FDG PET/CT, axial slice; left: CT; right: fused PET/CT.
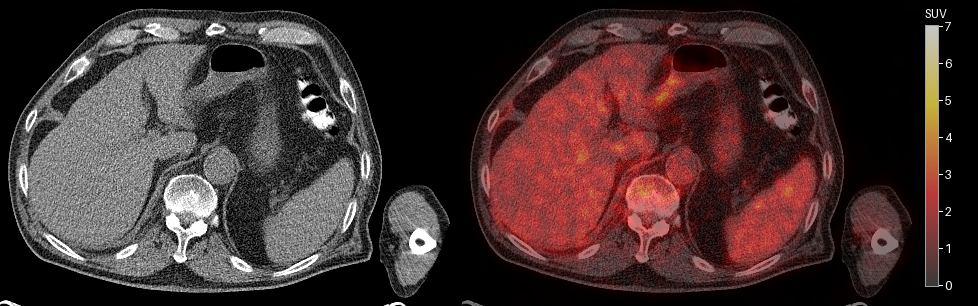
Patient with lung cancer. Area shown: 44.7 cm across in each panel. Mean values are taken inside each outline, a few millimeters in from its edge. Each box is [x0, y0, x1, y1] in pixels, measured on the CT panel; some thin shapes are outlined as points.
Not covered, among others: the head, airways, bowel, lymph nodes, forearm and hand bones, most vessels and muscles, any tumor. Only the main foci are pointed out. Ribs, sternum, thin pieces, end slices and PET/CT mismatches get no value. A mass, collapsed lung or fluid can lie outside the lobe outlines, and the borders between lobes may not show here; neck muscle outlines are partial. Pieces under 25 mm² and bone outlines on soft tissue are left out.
Abdominal level.
[{"structure": "liver", "location": "[29, 43, 204, 247]", "uptake": "mean SUV 2.0"}, {"structure": "spleen", "location": "[265, 158, 353, 264]", "uptake": "mean SUV 2.2"}, {"structure": "stomach with its contents", "location": "[185, 41, 268, 105] and [252, 101, 279, 167]", "uptake": "mean SUV 1.2"}, {"structure": "aorta", "location": "[203, 149, 235, 184]", "uptake": "mean SUV 1.8"}, {"structure": "IVC", "location": "[156, 143, 178, 159]", "uptake": "mean SUV 2.0"}, {"structure": "portal or splenic vein", "location": "[149, 129, 155, 134]"}, {"structure": "left paraspinal muscles", "location": "[189, 240, 236, 279]", "uptake": "mean SUV 0.7"}, {"structure": "right paraspinal muscles", "location": "[120, 234, 173, 271]", "uptake": "mean SUV 0.7"}, {"structure": "left humerus", "location": "[409, 227, 435, 254]", "uptake": "mean SUV 0.5"}, {"structure": "sternum", "location": "[207, 24, 223, 35]"}, {"structure": "vertebrae (parts of two levels)", "location": "[165, 174, 216, 216] and [168, 214, 178, 220] and outline 166,218 172,223 178,221 183,229 192,225 205,228 204,233 188,238 184,261 177,261 174,257 179,247 179,237 166,225 and [194, 220, 205, 227]", "uptake": "mean SUV 2.4"}, {"structure": "right ribs", "location": "[66, 60, 82, 79] and [26, 109, 36, 128] and [20, 163, 27, 193] and [45, 234, 81, 257] and [115, 245, 135, 257]"}, {"structure": "left ribs", "location": "[340, 78, 355, 111] and [362, 152, 368, 177] and [343, 201, 356, 230] and [277, 254, 319, 274] and [232, 257, 251, 271]"}]